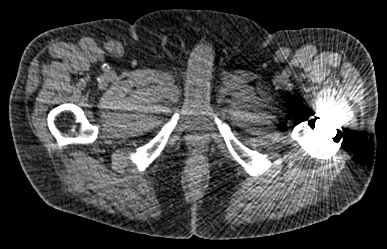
Axial CT, soft-tissue window.
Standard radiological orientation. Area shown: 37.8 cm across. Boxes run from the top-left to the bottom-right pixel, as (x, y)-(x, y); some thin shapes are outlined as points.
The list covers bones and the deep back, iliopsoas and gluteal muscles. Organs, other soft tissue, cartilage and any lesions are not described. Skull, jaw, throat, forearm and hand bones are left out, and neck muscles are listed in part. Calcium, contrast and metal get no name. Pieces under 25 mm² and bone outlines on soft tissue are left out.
The slice passes through the pelvis.
Labeled structures:
Left inferior pubic (ischiopubic) ramus and ischium: outline (214, 117) (227, 124) (243, 146) (264, 155) (269, 166) (256, 176) (247, 172) (234, 159)
Right inferior pubic (ischiopubic) ramus and ischium: outline (174, 114) (178, 119) (163, 148) (149, 165) (139, 169) (131, 157) (139, 147) (149, 143)
Left femur: (292, 111)-(340, 160)
Right femur: (47, 103)-(97, 145)
Left gluteus maximus: (229, 172)-(322, 224)
Right gluteus maximus: (56, 156)-(157, 217)